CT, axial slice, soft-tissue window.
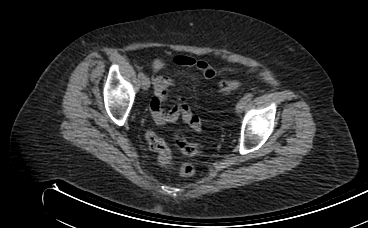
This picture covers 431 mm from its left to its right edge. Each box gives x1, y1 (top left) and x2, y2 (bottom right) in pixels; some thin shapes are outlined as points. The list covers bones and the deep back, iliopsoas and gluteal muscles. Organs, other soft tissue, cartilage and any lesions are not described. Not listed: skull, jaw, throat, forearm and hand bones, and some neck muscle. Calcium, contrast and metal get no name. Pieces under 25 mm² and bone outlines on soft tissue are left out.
The slice passes through the pelvis.
[{"structure": "left ilium and acetabulum", "location": "x1=240 y1=104 x2=275 y2=154"}, {"structure": "right ilium and acetabulum", "location": "x1=103 y1=65 x2=134 y2=125"}, {"structure": "coccyx or lowest sacrum", "location": "x1=162 y1=186 x2=179 y2=194"}, {"structure": "left gluteus maximus", "location": "outline 281,156 300,156 300,159 293,168 285,172 220,192 201,195 193,193 195,188 224,173"}, {"structure": "right gluteus maximus", "location": "outline 66,107 119,151 146,179 148,185 143,187 136,184 71,142 62,129"}, {"structure": "left gluteus medius", "location": "x1=270 y1=111 x2=312 y2=155"}, {"structure": "right gluteus medius", "location": "x1=65 y1=61 x2=93 y2=118"}, {"structure": "left gluteus minimus", "location": "outline 286,107 291,108 293,112 289,128 268,149 259,152 278,126"}, {"structure": "right gluteus minimus", "location": "x1=90 y1=61 x2=104 y2=113"}, {"structure": "left iliopsoas", "location": "x1=248 y1=92 x2=287 y2=108"}, {"structure": "right iliopsoas", "location": "x1=110 y1=53 x2=139 y2=88"}]